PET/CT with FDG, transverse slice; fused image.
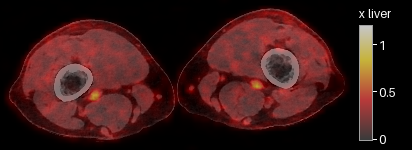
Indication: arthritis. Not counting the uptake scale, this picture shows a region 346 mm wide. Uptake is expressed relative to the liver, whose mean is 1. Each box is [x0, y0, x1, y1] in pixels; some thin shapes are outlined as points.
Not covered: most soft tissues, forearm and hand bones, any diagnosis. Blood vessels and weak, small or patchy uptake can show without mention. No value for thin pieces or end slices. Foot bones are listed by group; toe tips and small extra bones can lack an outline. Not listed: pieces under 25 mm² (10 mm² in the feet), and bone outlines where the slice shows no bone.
The slice passes through the thighs.
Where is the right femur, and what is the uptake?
At [53, 63, 92, 101]; mean uptake 0.1 times the liver's.
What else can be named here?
Left femur: [261, 47, 300, 87]; mean uptake 0.1 times the liver's